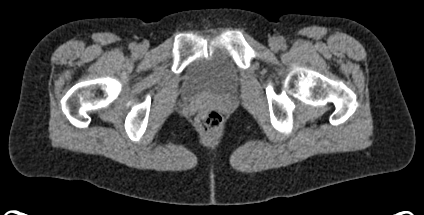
Transverse CT slice, soft-tissue window.
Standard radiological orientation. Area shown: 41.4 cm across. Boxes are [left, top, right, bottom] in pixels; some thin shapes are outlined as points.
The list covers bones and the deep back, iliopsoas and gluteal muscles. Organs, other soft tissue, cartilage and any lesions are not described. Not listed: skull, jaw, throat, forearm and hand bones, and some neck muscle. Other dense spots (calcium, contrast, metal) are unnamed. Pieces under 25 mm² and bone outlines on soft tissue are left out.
Pelvic level.
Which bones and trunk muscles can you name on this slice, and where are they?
The left pubic bone is at [210, 31, 254, 69]. The left ischium is at [266, 85, 294, 135]. Right pubic bone: [172, 33, 205, 73]. Right ischium at [124, 96, 149, 141]. Left femur at [285, 67, 357, 124]. The right femur is at [61, 77, 121, 126]. Left gluteus maximus at [233, 116, 369, 172]. Right gluteus maximus: [53, 123, 192, 169]. Left iliopsoas at [287, 40, 325, 69]. The right iliopsoas is at [95, 50, 126, 70].